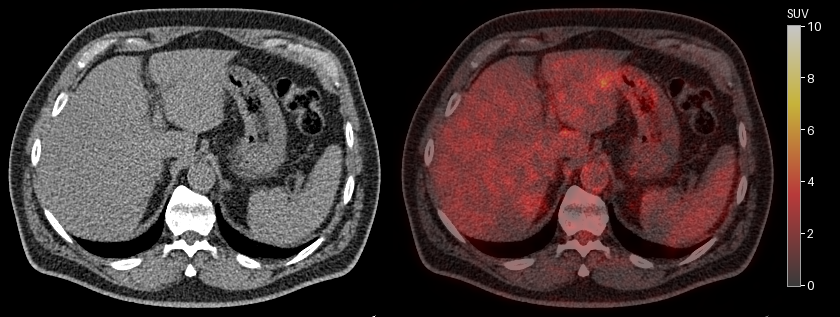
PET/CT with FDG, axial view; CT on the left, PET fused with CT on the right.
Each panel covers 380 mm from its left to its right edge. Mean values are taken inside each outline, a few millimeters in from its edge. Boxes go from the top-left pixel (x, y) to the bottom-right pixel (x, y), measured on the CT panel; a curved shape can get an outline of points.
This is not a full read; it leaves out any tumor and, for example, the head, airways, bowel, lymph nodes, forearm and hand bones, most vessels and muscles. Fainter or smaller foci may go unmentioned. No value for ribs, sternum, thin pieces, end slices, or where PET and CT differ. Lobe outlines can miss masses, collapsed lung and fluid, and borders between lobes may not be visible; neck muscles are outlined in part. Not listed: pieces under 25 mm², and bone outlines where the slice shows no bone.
Lower chest and upper abdomen.
On this slice:
Liver: (39, 49) to (235, 241); SUVmean 2.1
Left lower lobe: outline (216, 208) (221, 219) (242, 237) (261, 245) (297, 251) (283, 257) (265, 257) (249, 256) (236, 250) (219, 228)
Right lower lobe: outline (161, 215) (163, 222) (157, 239) (148, 248) (129, 256) (101, 256) (88, 251) (79, 242) (101, 245) (132, 242) (146, 234)
Spleen: (249, 145) to (341, 245); SUVmean 1.7, below the liver
Stomach: (224, 66) to (286, 176); SUVmean 1.9; in or next to it: peak SUV 4.1 in this picture
Aorta: (187, 161) to (215, 190); SUVmean 2.1, similar to the liver
Inferior vena cava: (162, 148) to (177, 157)
Portal and splenic vein: (152, 106) to (163, 128) and (293, 171) to (303, 191)
Left deep back muscles: (196, 254) to (252, 287); SUVmean 0.8
Right deep back muscles: (127, 252) to (184, 285); SUVmean 0.9
Vertebrae (parts of three levels): (170, 186) to (211, 205) and (167, 217) to (214, 234) and outline (181, 240) (189, 246) (196, 242) (206, 242) (214, 248) (214, 253) (209, 248) (198, 248) (189, 256) (183, 248) (172, 247) (163, 256) (161, 255) (164, 254) (166, 245) (174, 245) and (185, 265) to (195, 276)
Right ribs: (53, 92) to (67, 114) and (32, 138) to (40, 162) and (44, 209) to (71, 241) and (110, 260) to (138, 268)
Left ribs: (346, 121) to (352, 145) and (346, 175) to (354, 202) and (287, 237) to (323, 264) and (236, 255) to (260, 267)